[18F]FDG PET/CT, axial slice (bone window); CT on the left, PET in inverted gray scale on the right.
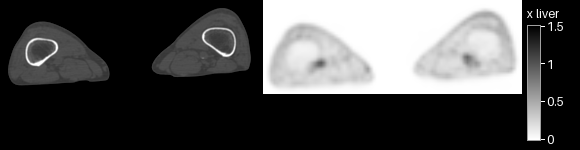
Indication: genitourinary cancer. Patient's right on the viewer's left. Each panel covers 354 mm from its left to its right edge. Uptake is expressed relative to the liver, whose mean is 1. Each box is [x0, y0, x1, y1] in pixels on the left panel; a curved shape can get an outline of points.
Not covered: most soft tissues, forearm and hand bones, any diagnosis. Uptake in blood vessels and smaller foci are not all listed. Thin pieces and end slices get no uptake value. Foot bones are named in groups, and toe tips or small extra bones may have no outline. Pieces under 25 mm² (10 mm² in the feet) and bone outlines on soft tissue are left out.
Thighs.
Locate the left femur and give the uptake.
At [202, 27, 236, 57]; mean uptake 0.1 times the liver's.
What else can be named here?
Right femur: [25, 37, 58, 66]; mean uptake 0.1 times the liver's